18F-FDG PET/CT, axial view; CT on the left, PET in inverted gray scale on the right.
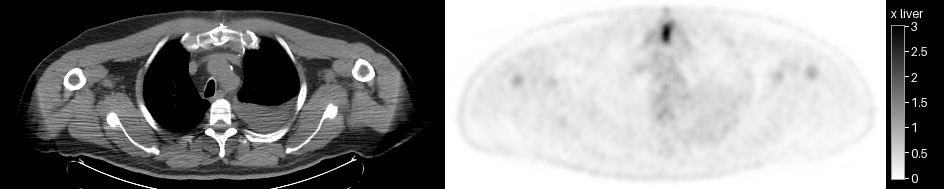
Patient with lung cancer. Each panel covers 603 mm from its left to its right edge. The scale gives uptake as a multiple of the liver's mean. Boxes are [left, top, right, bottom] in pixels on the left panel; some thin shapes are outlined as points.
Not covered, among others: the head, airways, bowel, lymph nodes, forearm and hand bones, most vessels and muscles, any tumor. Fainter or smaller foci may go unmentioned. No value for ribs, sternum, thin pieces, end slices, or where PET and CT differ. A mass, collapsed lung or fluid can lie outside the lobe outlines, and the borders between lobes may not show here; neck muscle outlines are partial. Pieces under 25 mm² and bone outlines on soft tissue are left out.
Chest.
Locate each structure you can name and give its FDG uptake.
Structures:
Left upper lobe: [244, 40, 298, 102]; mean uptake 0.3 times the liver's
Right upper lobe: [144, 42, 207, 132]; mean uptake 0.2 times the liver's
Aorta: [208, 56, 235, 89]
Left deep back muscles: [225, 138, 248, 157]; mean uptake 0.3 times the liver's
Right deep back muscles: [191, 137, 217, 157]; mean uptake 0.3 times the liver's
Left humerus: [352, 59, 373, 80]; mean uptake 0.6 times the liver's
Right humerus: [64, 68, 85, 89]; mean uptake 0.7 times the liver's
Left scapula: outline 330,104 336,106 334,116 331,118 326,117 316,132 304,144 288,152 287,148 293,148 303,143 316,130 325,110
Right scapula: outline 111,112 116,115 125,132 132,140 146,148 154,147 158,152 144,150 134,144 119,126 111,126 107,120 107,116
Sternum: [196, 26, 243, 45]
Vertebrae (parts of three levels): [216, 100, 226, 103] and [210, 104, 230, 124] and outline 209,129 219,135 224,134 230,129 235,130 235,132 224,141 222,156 220,156 220,145 217,140 206,133 206,130 and [241, 139, 245, 142]; mean uptake 0.8 times the liver's
Right ribs: [145, 38, 166, 66] and [141, 105, 156, 129]
Left ribs: [278, 37, 293, 60] and [297, 85, 305, 110] and [244, 128, 286, 141]
Focal uptake at the edge of the sternum, at [217, 23, 227, 40]: peak above 3 times the liver's mean, the top of the scale.